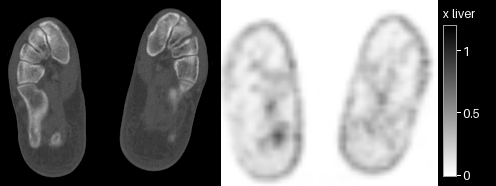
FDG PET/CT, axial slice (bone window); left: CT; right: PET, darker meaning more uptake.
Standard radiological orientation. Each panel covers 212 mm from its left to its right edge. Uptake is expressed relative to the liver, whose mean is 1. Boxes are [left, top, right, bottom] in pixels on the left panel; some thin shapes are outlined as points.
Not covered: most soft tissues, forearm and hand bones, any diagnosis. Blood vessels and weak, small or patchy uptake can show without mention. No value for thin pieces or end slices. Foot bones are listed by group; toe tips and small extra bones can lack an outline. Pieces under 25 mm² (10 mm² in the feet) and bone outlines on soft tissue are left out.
The slice passes through the ankles or feet.
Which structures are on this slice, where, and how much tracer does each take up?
Left tarsal bones, [146, 12, 199, 113] and [170, 135, 173, 139], mean uptake 0.1 times the liver's. Right tarsal bones [17, 20, 69, 147] and [50, 134, 61, 146]: mean uptake 0.1 times the liver's.